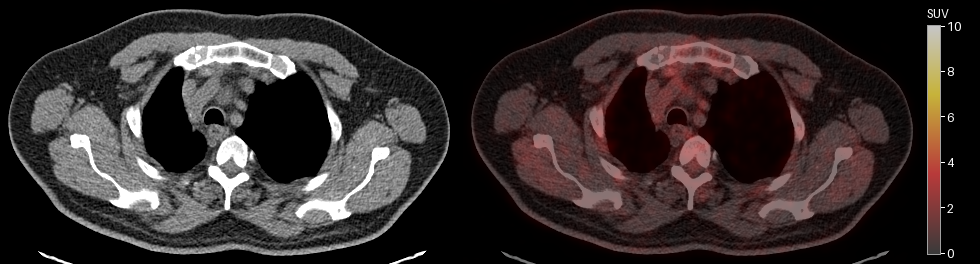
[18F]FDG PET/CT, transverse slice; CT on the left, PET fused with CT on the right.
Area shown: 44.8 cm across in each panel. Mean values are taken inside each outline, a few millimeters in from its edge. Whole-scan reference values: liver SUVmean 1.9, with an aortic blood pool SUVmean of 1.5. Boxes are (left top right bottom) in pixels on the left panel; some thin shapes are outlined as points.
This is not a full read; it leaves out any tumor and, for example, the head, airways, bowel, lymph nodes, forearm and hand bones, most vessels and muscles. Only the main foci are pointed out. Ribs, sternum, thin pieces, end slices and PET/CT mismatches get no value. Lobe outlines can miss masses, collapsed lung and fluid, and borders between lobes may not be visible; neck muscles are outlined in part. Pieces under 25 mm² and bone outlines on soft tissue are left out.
Thoracic level.
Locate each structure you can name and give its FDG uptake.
The left lower lobe is at (276 177 290 180). Left upper lobe (237 73 329 179): SUVmean 0.4, well below the liver. The right upper lobe is at (143 69 204 171), SUVmean 0.4, well below the liver. Left deep back muscles, (234 183 264 208), SUVmean 0.8. The right deep back muscles are at (188 180 223 208), SUVmean 0.6. Left scapula outline 377,147 387,148 388,155 375,163 368,182 347,199 344,206 347,216 333,219 327,212 315,209 298,215 299,209 310,199 338,201 357,187 366,178 372,152: SUVmean 0.7. Right scapula, outline 74,134 87,136 93,162 101,173 128,191 137,192 141,186 155,191 156,206 151,208 146,201 127,208 115,205 111,199 117,199 119,191 93,169 83,148 71,145, SUVmean 1.0. The sternum is at (207 41 272 68). Vertebra, (217 137 247 168) and outline 213,167 227,178 239,174 246,174 249,177 230,190 229,208 225,208 227,194 224,186 210,174, SUVmean 1.7. Right ribs at (174 47 193 69) and (127 110 139 136) and (139 160 164 179). Left ribs: (328 109 340 140) and (304 175 326 189).